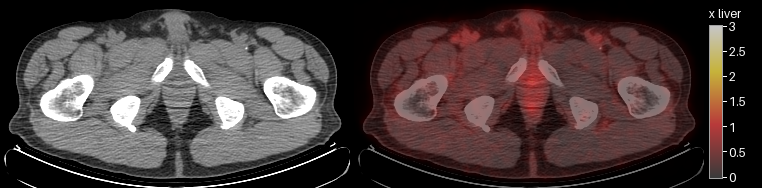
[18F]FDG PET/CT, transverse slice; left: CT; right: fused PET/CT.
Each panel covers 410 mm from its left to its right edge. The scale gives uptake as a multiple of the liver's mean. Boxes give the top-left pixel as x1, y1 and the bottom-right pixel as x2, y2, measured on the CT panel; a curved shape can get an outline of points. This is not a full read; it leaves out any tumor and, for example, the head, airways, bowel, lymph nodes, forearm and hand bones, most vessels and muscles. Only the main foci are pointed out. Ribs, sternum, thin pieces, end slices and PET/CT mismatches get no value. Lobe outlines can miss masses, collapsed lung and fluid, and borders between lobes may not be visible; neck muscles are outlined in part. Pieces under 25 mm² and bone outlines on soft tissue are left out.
Pelvic level.
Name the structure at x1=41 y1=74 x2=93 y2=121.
Right femur, mean uptake 0.2 times the liver's.
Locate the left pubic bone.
At x1=184 y1=60 x2=208 y2=87.
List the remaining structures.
Right ischium: x1=111 y1=96 x2=139 y2=126; mean uptake 0.3 times the liver's
Left iliopsoas: x1=254 y1=47 x2=281 y2=72; mean uptake 0.2 times the liver's
Right iliopsoas: x1=70 y1=42 x2=101 y2=68; mean uptake 0.3 times the liver's
Right gluteus maximus: x1=38 y1=121 x2=163 y2=166; mean uptake 0.3 times the liver's
Left ischium: x1=216 y1=97 x2=243 y2=128; mean uptake 0.3 times the liver's
Left femur: x1=264 y1=76 x2=315 y2=118; mean uptake 0.2 times the liver's
Right inferior pubic (ischiopubic) ramus: x1=152 y1=58 x2=171 y2=81
Left gluteus maximus: x1=193 y1=119 x2=317 y2=164; mean uptake 0.2 times the liver's